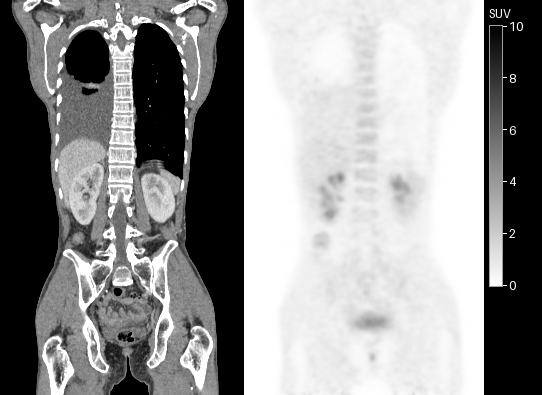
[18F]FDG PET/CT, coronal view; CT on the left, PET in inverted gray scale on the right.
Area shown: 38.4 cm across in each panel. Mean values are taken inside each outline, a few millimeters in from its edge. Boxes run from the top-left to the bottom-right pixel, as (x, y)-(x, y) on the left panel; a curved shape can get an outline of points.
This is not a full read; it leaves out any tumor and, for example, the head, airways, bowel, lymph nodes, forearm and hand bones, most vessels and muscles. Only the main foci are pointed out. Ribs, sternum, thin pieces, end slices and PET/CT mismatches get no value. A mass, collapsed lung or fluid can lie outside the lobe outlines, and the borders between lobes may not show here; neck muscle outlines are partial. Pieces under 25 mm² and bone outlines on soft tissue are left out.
The plane lies in the back part of the trunk.
Left kidney (141, 172)-(173, 221): SUVmean 1.9. Right kidney, (68, 163)-(103, 224), SUVmean 1.9. The liver is at (58, 139)-(104, 205), SUVmean 1.2. Left lower lobe, (132, 75)-(184, 177), SUVmean 0.4. Right lower lobe, (63, 62)-(109, 120), SUVmean 0.8. The right middle lobe is at (61, 114)-(108, 141), SUVmean 1.0. Left upper lobe, (133, 23)-(183, 111), SUVmean 0.3. Right upper lobe, (66, 31)-(107, 71), SUVmean 0.2. The spleen is at (160, 170)-(179, 192), SUVmean 1.4. The left deep back muscles are at (121, 0)-(137, 21), SUVmean 0.7. Right deep back muscles (99, 2)-(114, 24): SUVmean 0.7. Left gluteus medius, (169, 249)-(211, 325), SUVmean 0.7. Right gluteus medius, (40, 257)-(75, 340), SUVmean 0.6. Left psoas (134, 174)-(149, 229): SUVmean 0.7. The right psoas is at (92, 176)-(106, 236), SUVmean 0.7. The right iliacus is at (78, 252)-(82, 256). The left hip bone is at (146, 240)-(176, 367), SUVmean 0.9. Right ilium, outline (65, 249) (71, 249) (83, 262) (88, 264) (87, 274) (93, 288) (93, 300) (85, 307) (84, 311) (82, 311) (79, 304) (79, 282) (76, 270) (73, 262) (63, 254), SUVmean 1.1. Right hip bone, (82, 316)-(108, 371), SUVmean 0.8. The sacrum is at (89, 259)-(112, 296) and (129, 256)-(152, 290) and (113, 266)-(131, 285), SUVmean 1.1. Left clavicle, (173, 0)-(195, 13), SUVmean 0.5. Right clavicle at (43, 0)-(58, 5). Left femur (180, 326)-(212, 390): SUVmean 0.4. Right femur (42, 336)-(73, 394): SUVmean 0.4. Left scapula outline (178, 15) (184, 18) (184, 22) (188, 26) (196, 24) (198, 27) (196, 46) (199, 71) (196, 92) (193, 98) (191, 96) (196, 86) (198, 69) (196, 46) (188, 33) (183, 41) (182, 28) (176, 22) and (198, 0)-(215, 11): SUVmean 0.6. Right scapula, outline (60, 19) (59, 25) (48, 34) (45, 42) (45, 75) (48, 86) (53, 89) (51, 93) (44, 77) (44, 34) (41, 24) (45, 22) (49, 26) (53, 26) and (23, 0)-(39, 10), SUVmean 0.7. Vertebrae (parts of 17 levels), (115, 2)-(118, 7) and (115, 13)-(120, 20) and (131, 16)-(136, 24) and (101, 19)-(107, 26) and (111, 22)-(129, 31) and (110, 31)-(116, 39) and (124, 31)-(130, 38) and (111, 45)-(131, 58) and (113, 60)-(130, 71) and (113, 73)-(130, 85) and (113, 86)-(131, 98) and (113, 101)-(132, 111) and (111, 114)-(133, 128) and (110, 129)-(133, 143) and (109, 146)-(134, 162) and (108, 165)-(132, 182) and (108, 185)-(131, 201) and (108, 206)-(114, 216) and (127, 206)-(131, 216) and (125, 225)-(140, 236) and (103, 226)-(114, 237) and (125, 242)-(143, 256) and (96, 243)-(114, 256), SUVmean 1.6. The right ribs are at outline (96, 19) (100, 20) (100, 25) (85, 24) (84, 26) (74, 31) (68, 37) (69, 34) (76, 27) (82, 24) (87, 24) (90, 21) and (104, 32)-(109, 38) and (109, 43)-(112, 51) and (60, 47)-(65, 56) and (57, 62)-(61, 72) and (56, 78)-(60, 86) and (57, 95)-(60, 105) and (56, 112)-(59, 123) and (55, 134)-(58, 145) and (55, 159)-(57, 170) and (59, 189)-(61, 197). Left ribs at (138, 17)-(149, 22) and (157, 22)-(171, 33) and (132, 30)-(136, 36) and (130, 42)-(133, 50) and (177, 45)-(182, 53) and (181, 59)-(185, 66) and (183, 74)-(187, 83) and (184, 90)-(187, 100) and (184, 107)-(187, 117) and (185, 127)-(187, 138) and (184, 150)-(185, 162) and (181, 180)-(183, 190).
On PET there is increased uptake at (94, 175)-(97, 179), in or next to the right kidney (peak SUV 4.6 in this picture).
Further areas of uptake in the abdomen or pelvis: (123, 321)-(126, 323); peak SUV 4.1 in this picture.